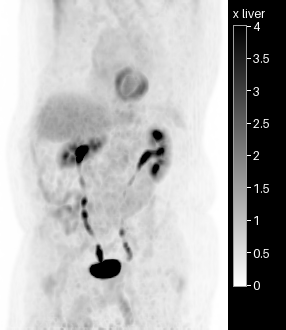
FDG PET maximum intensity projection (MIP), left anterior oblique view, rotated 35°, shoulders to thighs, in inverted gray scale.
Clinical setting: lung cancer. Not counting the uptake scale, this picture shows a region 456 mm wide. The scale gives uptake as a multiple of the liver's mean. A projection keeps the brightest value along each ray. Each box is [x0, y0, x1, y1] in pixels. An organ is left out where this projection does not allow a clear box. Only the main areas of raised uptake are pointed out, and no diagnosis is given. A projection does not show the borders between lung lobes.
Visible uptake, head to foot:
Heart: [80, 67, 149, 110]; peak uptake 2.6 times the liver's mean
Liver: [31, 90, 116, 150]; projected value about 1.3 x the liver's mean
Left kidney: [137, 127, 172, 190]; peak over 4 x liver, where the scale ends
Right kidney: [54, 140, 110, 175]; peak over 4 x liver, where the scale ends
Urinary bladder: [85, 244, 123, 280]; peak over 4 x liver, where the scale ends
There is a focus of increased uptake in the right arm or shoulder (peak uptake 1.6 times the liver's mean), at [53, 0, 61, 8].
Further increased uptake at [80, 209, 93, 235], [122, 242, 132, 258] and [80, 197, 88, 208] (highest among them: peak over 4 x liver, where the scale ends) lies outside the named organs, though on this projection it may overlap them. There is also increased uptake at [118, 229, 124, 235] on this projection (peak uptake 2.8 times the liver's mean).